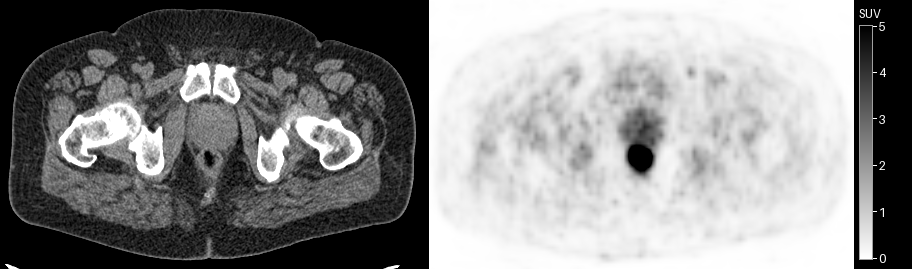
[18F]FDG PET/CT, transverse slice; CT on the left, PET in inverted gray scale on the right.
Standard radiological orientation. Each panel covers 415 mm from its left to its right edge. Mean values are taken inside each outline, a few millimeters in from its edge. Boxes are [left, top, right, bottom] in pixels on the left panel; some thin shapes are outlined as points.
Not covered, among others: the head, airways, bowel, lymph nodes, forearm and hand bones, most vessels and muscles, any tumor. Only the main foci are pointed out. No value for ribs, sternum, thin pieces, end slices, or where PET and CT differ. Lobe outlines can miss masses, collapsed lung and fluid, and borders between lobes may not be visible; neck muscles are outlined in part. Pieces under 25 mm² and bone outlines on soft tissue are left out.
The slice passes through the pelvis.
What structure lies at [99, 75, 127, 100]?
Right iliopsoas, SUVmean about 0.8.
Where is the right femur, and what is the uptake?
At [58, 101, 141, 166]; SUVmean about 1.0.
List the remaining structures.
Right gluteus maximus: [47, 164, 189, 227]; SUVmean about 0.6
Left femur: [280, 114, 361, 169]; SUVmean about 0.8
Right femoral artery: [131, 64, 140, 72]
Right ischium: [130, 127, 163, 175]; SUVmean about 1.6
Left femoral artery: [288, 75, 295, 83]
Left ischium: [258, 133, 287, 181]; SUVmean about 1.6
Left femoral vein: [275, 70, 287, 86]
Right femoral vein: [141, 65, 152, 78]
Left pubic bone: [213, 65, 240, 104]; SUVmean about 1.8
Left iliopsoas: [302, 87, 329, 114]; SUVmean about 1.0
Left gluteus maximus: [233, 164, 377, 226]; SUVmean about 0.6
Right pubic bone: [179, 62, 210, 101]; SUVmean about 1.7
Further areas of uptake in the abdomen or pelvis: [199, 142, 223, 172]; peak over SUV 5, where the scale ends.